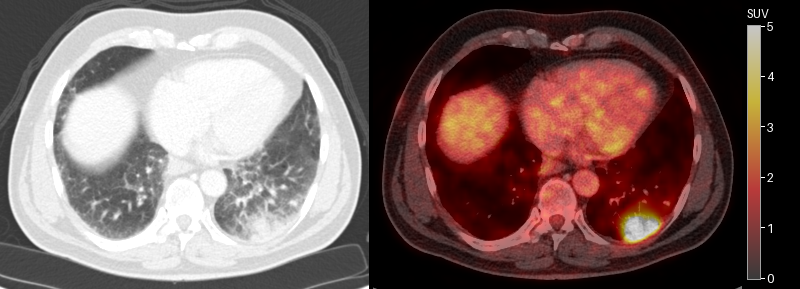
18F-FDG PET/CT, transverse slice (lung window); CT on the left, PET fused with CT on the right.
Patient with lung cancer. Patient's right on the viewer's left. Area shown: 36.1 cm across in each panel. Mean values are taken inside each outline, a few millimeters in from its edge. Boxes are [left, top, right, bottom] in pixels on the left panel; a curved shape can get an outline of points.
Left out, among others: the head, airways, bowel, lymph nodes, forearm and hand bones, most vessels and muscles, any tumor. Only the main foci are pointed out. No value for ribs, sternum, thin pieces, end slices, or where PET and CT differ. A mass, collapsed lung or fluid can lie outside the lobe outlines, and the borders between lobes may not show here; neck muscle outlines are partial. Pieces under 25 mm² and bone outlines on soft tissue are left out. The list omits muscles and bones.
Lower chest and upper abdomen.
The liver is at [68, 89, 131, 159], mean SUV 2.6. The lower lobe of the left lung is at [214, 120, 319, 232], mean SUV 0.8. The lower lobe of the right lung is at [54, 114, 167, 239], mean SUV 0.8. Middle lobe of the right lung, outline 116,46 150,49 153,56 110,83 75,96 68,107 61,133 54,134 55,112 66,84 97,53, mean SUV 0.4. Upper lobe of the left lung [273, 83, 318, 146]: mean SUV 0.5. Heart muscle, [203, 74, 285, 154], mean SUV 2.0. Right atrium, [148, 86, 198, 148], mean SUV 1.9. Left ventricle [211, 87, 272, 145]: mean SUV 2.0. The right ventricle is at [171, 58, 267, 119], mean SUV 1.6. Aorta, [200, 170, 225, 196], mean SUV 1.9. IVC at [160, 140, 187, 154].
There is a focus of increased uptake in the chest, left of the midline, next to the lower lobe of the left lung (peak above the display maximum of SUV 5), at [250, 214, 285, 240].